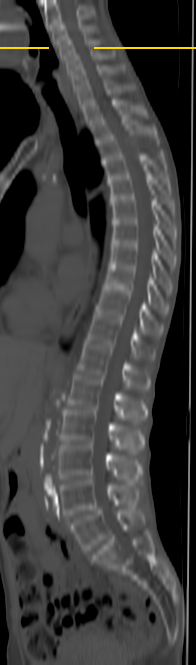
Sagittal CT along the spine; the yellow line, broken over the vertebra, marks the level of the next picture.
Level: C4.
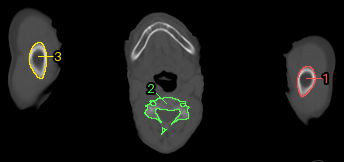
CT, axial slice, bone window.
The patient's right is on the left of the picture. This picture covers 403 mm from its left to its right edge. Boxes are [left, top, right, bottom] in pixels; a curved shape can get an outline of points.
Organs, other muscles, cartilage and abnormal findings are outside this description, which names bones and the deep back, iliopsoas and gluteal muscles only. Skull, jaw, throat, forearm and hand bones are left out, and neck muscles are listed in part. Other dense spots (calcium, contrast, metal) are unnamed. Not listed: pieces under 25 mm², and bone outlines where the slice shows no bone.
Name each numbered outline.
1: left humerus
2: C4 vertebra
3: right humerus
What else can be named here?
Part of C5: [161, 122, 167, 128]